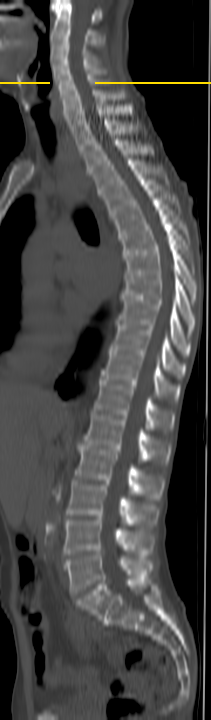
The yellow line on this side view shows where the following axial slice lies.
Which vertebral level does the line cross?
The slice is at C5.
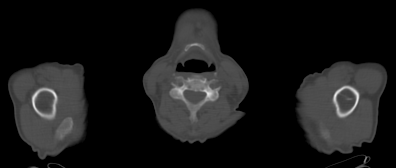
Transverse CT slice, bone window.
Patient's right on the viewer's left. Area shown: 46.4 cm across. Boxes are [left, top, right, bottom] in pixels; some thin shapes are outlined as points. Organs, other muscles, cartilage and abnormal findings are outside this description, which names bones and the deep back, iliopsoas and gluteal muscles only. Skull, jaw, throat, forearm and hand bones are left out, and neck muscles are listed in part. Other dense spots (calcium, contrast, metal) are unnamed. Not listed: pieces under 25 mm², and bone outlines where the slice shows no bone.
On this slice:
- C5: [170, 77, 219, 122]
- Left humerus: [333, 84, 359, 117]
- Right humerus: [31, 86, 57, 119]
- Right scapula: [58, 119, 71, 136]